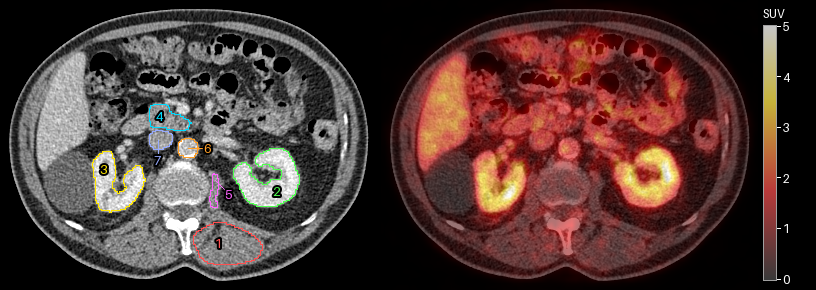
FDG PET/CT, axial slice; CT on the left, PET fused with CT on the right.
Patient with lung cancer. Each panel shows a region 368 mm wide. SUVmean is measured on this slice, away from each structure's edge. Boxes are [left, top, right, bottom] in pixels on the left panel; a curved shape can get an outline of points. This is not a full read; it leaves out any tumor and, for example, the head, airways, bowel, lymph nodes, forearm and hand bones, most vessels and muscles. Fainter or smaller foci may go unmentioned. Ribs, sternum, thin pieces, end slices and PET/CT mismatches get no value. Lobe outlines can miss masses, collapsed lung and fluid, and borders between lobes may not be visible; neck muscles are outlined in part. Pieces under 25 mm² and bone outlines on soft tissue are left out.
Abdominal level.
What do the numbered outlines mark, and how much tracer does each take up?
1: left deep back muscles, SUVmean 0.6
2: left kidney, SUVmean 3.2, above the liver
3: right kidney, SUVmean 3.3, above the liver
4: pancreas, SUVmean 1.9, below the liver
5: left psoas
6: aorta, SUVmean 2.0, below the liver
7: inferior vena cava, SUVmean 1.8, below the liver
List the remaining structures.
Liver: [36, 53, 88, 169]; SUVmean 2.5
Right deep back muscles: [107, 227, 177, 264]; SUVmean 0.8
Right psoas: [143, 179, 155, 214]
Vertebrae (parts of two levels): [173, 162, 189, 167] and [164, 213, 168, 218] and [167, 218, 197, 254]; SUVmean 1.5
Right rib: [66, 221, 81, 229]
Left rib: [301, 213, 315, 224]
On PET there is increased uptake at [281, 162, 290, 182], in or next to the left kidney (peak above SUV 5, the top of the scale). Increased uptake in or close to the right kidney lies at [122, 185, 133, 199]; peak above SUV 5, the top of the scale.